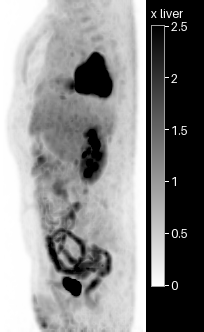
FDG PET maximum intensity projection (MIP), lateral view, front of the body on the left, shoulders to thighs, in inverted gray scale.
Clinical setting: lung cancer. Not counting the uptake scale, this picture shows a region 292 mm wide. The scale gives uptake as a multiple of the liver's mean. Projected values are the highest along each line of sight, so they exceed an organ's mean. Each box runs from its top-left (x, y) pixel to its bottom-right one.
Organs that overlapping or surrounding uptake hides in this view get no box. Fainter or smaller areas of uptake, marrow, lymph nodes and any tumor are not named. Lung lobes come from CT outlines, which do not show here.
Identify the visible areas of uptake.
From top to bottom:
- Liver: (27, 85) to (113, 180); projected value about 1.2 x the liver's mean
- Urinary bladder: (54, 259) to (87, 297); peak above 2.5 times the liver's mean, the top of the scale
- Kidney region: (75, 119) to (108, 190); peak above 2.5 times the liver's mean, the top of the scale
An area of increased uptake lies at the level of the chest, covering (69, 51) to (114, 97); peak above 2.5 times the liver's mean, the top of the scale.
Further areas of uptake project over the abdomen or pelvis at (54, 229) to (85, 256), (46, 236) to (60, 261), (103, 251) to (111, 272), (80, 256) to (99, 266), (87, 279) to (98, 290) and (51, 259) to (61, 270); highest among them: peak above 2.5 times the liver's mean, the top of the scale.